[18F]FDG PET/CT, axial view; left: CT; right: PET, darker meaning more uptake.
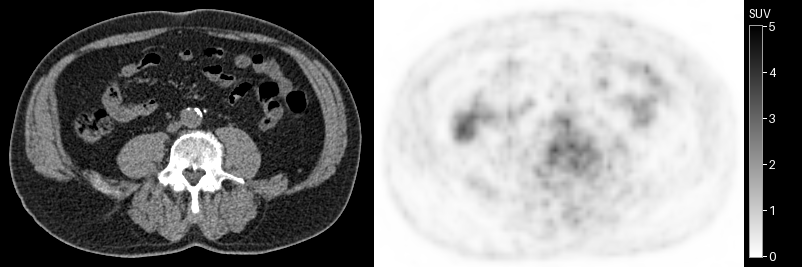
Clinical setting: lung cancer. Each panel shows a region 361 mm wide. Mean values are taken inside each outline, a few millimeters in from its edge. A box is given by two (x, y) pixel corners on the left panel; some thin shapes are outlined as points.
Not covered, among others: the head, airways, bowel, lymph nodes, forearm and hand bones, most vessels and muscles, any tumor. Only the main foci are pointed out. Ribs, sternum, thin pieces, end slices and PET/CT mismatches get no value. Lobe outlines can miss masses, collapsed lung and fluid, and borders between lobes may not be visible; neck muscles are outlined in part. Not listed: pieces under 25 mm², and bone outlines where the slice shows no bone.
Lower abdomen, at the iliac crests.
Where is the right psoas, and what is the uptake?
At (121, 133)-(166, 175); SUVmean 0.7.
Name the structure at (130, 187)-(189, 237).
Right deep back muscles, SUVmean 0.6.
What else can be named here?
Right ilium: (88, 175)-(118, 192)
Aorta: (181, 107)-(201, 126); SUVmean 1.8
Left deep back muscles: (201, 186)-(254, 235); SUVmean 0.7
Vertebrae (parts of two levels): outline (192, 133) (214, 138) (220, 144) (221, 171) (243, 181) (224, 178) (220, 188) (215, 188) (211, 181) (205, 180) (197, 192) (197, 211) (192, 209) (192, 193) (183, 181) (164, 185) (159, 180) (159, 173) (169, 166) (176, 139) and (175, 182)-(183, 189) and (204, 182)-(212, 189); SUVmean 2.1
Inferior vena cava: (167, 121)-(181, 132)
Left psoas: (218, 127)-(258, 175); SUVmean 0.9